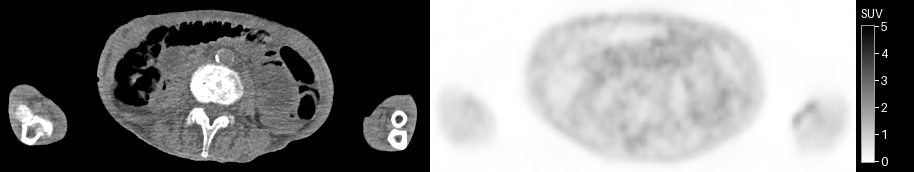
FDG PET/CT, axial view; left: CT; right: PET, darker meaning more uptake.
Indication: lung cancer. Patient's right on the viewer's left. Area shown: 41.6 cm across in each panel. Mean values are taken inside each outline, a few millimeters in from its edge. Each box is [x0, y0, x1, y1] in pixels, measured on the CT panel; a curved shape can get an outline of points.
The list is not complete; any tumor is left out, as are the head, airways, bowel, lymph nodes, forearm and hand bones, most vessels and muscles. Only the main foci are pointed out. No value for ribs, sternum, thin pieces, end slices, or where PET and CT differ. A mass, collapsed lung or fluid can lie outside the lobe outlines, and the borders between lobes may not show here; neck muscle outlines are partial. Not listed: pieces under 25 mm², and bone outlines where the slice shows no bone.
Abdomen.
Aorta, [215, 48, 233, 64], mean SUV 1.4. Left paraspinal muscles, [215, 126, 266, 161], mean SUV 0.8. The right paraspinal muscles are at [152, 120, 200, 156], mean SUV 0.9. The left psoas muscle is at [244, 80, 253, 113]. Right psoas muscle, [151, 68, 188, 107], mean SUV 1.0. The vertebrae (parts of two levels) are at [191, 65, 242, 104] and [186, 108, 202, 124] and outline 197,114 205,115 211,126 217,118 226,117 228,120 225,127 220,127 214,132 206,149 206,156 201,154 204,134 203,128 195,119 and [229, 115, 234, 122], mean SUV 1.1.